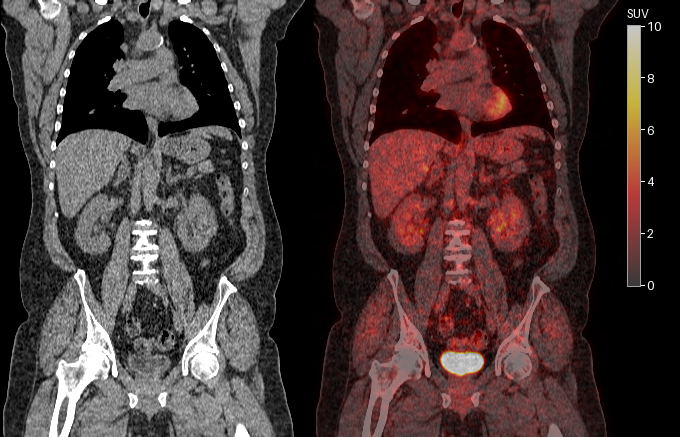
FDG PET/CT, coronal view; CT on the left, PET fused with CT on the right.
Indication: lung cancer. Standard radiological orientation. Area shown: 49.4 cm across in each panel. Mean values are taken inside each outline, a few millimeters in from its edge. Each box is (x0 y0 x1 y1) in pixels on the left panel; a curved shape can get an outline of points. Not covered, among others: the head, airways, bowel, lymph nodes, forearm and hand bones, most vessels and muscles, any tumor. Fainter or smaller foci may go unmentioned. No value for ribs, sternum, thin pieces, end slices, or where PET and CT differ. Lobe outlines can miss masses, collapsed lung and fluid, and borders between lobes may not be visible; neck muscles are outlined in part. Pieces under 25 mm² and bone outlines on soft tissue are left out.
The plane lies in the middle of the trunk.
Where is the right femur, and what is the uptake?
At (49 351 108 436); SUVmean 1.0.
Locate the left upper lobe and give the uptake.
At (169 21 234 113); SUVmean 0.7.
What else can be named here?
Right kidney: (75 193 109 254); SUVmean 2.5
Spleen: (191 129 210 138)
Vertebrae (parts of four levels): (136 219 150 224) and (132 231 157 248) and (131 255 156 273) and (138 281 142 282)
Aorta: (141 158 156 209) and (139 32 160 50); SUVmean 2.3
Right iliopsoas: (86 221 128 329); SUVmean 1.1
Left iliac vein: (146 283 168 303) and (172 309 182 331); SUVmean 1.9
Urinary bladder: (127 354 169 372); peak above SUV 10, the top of the scale
Left lower lobe: (158 113 240 136); SUVmean 0.6
Pancreas: (196 163 213 177) and (191 167 194 170); SUVmean 1.5
Pulmonary artery: (115 49 171 87); SUVmean 1.9
Left iliopsoas: outline 164,229 170,233 178,258 187,272 194,310 211,299 216,287 218,291 217,305 212,314 199,331 189,338 185,337 183,323 171,301 171,296 166,286 161,239 and (218 368 228 400); SUVmean 1.3
Left gluteus minimus: (216 311 235 359); SUVmean 1.0
Left gluteus medius: (227 293 256 353); SUVmean 1.5
Left atrium: (130 83 176 113); SUVmean 1.8
Right gluteus medius: (38 279 76 365); SUVmean 1.6
Left kidney: (177 193 217 250); SUVmean 2.6
Right humerus: (38 0 59 18); SUVmean 1.4
Liver: (55 129 130 217) and (132 144 138 151); SUVmean 2.6
Right ribs: (98 17 109 23) and (79 32 85 38) and (68 51 74 57) and (65 69 68 76) and (60 88 64 97) and (57 105 62 113) and (55 122 59 130) and (51 143 55 149) and (51 161 54 166) and (49 182 52 188) and (55 212 57 215)
Right lower lobe: (56 96 146 143); SUVmean 0.7
Left clavicle: (178 0 189 3)
Left ribs: (180 15 191 22) and (204 28 208 35) and (214 43 218 52) and (220 62 226 70) and (228 84 231 91) and (235 101 239 110) and (238 120 243 127) and (242 143 246 149) and (243 163 246 168) and (244 188 248 194)
Right clavicle: (95 0 106 5)
Stomach: (161 133 210 164); SUVmean 2.6
Right gluteus minimus: outline 80,308 83,309 85,315 86,333 81,341 81,346 67,357 63,357 63,353 75,335 77,313; SUVmean 1.1
Right adrenal gland: (115 158 128 183)
Left ilium and acetabulum: outline 221,276 225,276 235,287 235,292 228,294 217,315 214,334 217,352 197,355 192,361 187,362 187,374 182,374 183,351 188,341 199,333 218,305 219,279; SUVmean 1.6
Myocardium: (171 88 198 119); SUVmean 4.4
Left femur: (191 351 218 380) and (234 422 248 436); SUVmean 0.8
Right upper lobe: (65 21 122 97); SUVmean 0.7
Right ilium and acetabulum: outline 77,268 83,270 85,299 109,338 109,344 114,353 115,376 112,374 112,368 108,367 103,357 97,353 85,353 82,350 82,345 87,338 88,324 79,285 74,277; SUVmean 1.6
Right inferior pubic (ischiopubic) ramus: (129 394 137 408)
Left thyroid lobe: (151 0 161 8)
Left adrenal gland: (166 165 182 185)
Right middle lobe: (63 86 119 106); SUVmean 0.7
Left pubic bone: (158 392 166 406)
Right iliac vein: (123 281 135 310); SUVmean 1.8
Portal and splenic vein: (186 169 195 175)
On PET there is increased uptake at (182 221 192 232), (185 212 188 218) and (198 210 203 218), in or next to the left kidney (highest among them: peak SUV 5.7 in this picture). Increased uptake in or close to the right kidney lies at (87 229 92 233), (96 225 100 232) and (105 229 110 233); brightest of these: peak SUV 6.0 in this picture.
There is increased uptake outside the named organs at (130 317 136 318) and (163 343 166 346) (brightest of these: peak SUV 4.5 in this picture).